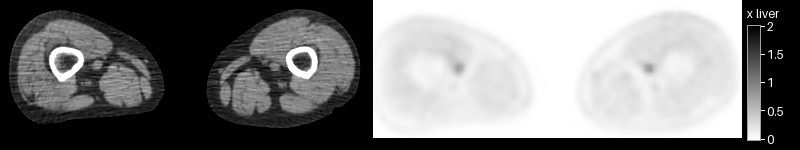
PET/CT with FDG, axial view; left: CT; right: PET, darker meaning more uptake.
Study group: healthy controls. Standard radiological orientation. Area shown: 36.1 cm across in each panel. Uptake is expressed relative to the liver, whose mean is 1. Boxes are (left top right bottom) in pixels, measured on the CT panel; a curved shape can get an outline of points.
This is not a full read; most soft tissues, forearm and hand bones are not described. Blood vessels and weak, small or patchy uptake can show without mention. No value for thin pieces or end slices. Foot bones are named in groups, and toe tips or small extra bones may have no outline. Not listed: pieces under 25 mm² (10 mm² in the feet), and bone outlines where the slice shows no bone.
Thighs.
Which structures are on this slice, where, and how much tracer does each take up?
On this slice:
Left femur: (286 46 317 78); mean uptake 0.1 times the liver's
Right femur: (49 47 83 81); mean uptake 0.2 times the liver's